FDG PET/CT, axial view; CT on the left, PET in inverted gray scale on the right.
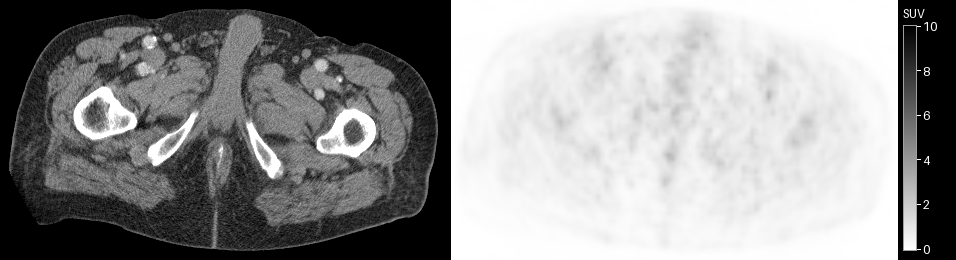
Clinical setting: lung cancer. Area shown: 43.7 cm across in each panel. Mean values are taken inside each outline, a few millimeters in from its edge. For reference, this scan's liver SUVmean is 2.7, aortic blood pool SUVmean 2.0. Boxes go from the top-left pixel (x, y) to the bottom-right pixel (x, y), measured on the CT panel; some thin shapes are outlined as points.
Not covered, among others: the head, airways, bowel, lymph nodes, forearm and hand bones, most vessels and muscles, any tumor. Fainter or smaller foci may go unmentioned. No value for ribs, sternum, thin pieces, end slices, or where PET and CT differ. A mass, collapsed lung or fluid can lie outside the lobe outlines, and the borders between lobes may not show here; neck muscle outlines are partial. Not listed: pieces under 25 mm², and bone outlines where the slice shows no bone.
Pelvic level.
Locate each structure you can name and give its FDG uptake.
On this slice:
Left gluteus maximus: (260, 173) to (382, 223); SUVmean about 0.7
Right gluteus maximus: (52, 155) to (170, 205); SUVmean about 0.6
Left inferior pubic (ischiopubic) ramus and ischium: outline (246, 121) (251, 121) (259, 137) (278, 158) (281, 174) (271, 177) (260, 165); SUVmean about 1.4
Right inferior pubic (ischiopubic) ramus and ischium: outline (194, 112) (198, 114) (178, 148) (154, 165) (148, 155) (149, 147) (168, 133) (176, 132); SUVmean about 0.8
Left femur: (317, 108) to (375, 156); SUVmean about 1.3
Right femur: (74, 87) to (136, 139); SUVmean about 1.1